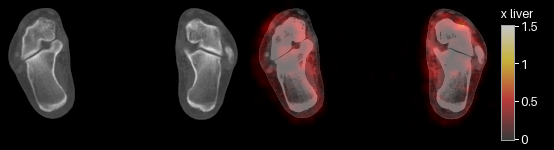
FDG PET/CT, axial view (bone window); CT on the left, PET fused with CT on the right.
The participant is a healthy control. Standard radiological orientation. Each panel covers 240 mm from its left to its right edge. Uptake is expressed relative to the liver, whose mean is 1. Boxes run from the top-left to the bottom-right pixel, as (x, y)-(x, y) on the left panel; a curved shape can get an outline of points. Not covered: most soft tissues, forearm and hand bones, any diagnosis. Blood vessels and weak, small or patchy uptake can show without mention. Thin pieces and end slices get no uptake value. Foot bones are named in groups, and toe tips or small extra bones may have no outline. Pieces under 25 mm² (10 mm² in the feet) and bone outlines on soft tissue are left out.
Ankle or foot level.
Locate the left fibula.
At (223, 46)-(232, 61).
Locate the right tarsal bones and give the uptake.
At (20, 17)-(66, 111); mean uptake 0.1 times the liver's.
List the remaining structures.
Left tarsal bones: (183, 19)-(223, 111); mean uptake 0.1 times the liver's